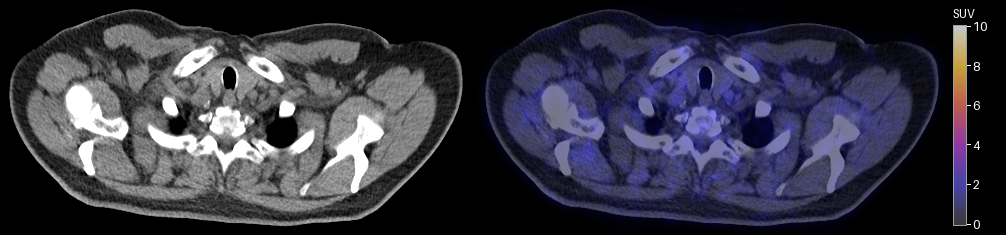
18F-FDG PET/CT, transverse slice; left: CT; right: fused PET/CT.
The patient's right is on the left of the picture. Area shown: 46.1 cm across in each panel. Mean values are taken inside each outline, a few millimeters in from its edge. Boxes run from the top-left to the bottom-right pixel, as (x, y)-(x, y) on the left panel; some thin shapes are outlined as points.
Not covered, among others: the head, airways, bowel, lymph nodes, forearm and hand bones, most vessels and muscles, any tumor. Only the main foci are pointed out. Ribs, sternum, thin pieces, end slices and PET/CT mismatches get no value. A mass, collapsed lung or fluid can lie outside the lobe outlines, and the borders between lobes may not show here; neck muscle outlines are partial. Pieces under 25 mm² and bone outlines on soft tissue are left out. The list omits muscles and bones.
The slice passes through the thoracic inlet.
The left upper lobe is at (269, 119)-(294, 146). Left thyroid lobe, (231, 60)-(255, 99), SUVmean about 1.2. Right thyroid lobe (206, 60)-(230, 94): SUVmean about 1.1.